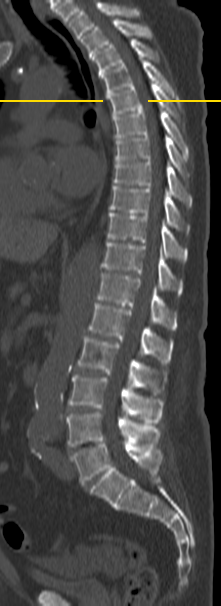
Sagittal CT along the spine; the yellow line, broken over the vertebra, marks the level of the next picture.
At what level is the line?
Level: T5.
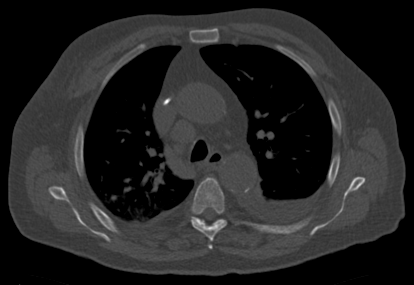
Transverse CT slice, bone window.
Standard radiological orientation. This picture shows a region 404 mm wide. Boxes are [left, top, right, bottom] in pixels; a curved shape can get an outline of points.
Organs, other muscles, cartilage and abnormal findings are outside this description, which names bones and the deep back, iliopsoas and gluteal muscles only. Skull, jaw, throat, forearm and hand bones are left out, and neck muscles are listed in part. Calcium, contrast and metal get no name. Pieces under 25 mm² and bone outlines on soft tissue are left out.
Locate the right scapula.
Outline 53,186 61,187 64,190 79,217 88,227 104,233 109,239 94,233 80,223 68,202 56,199 49,193 48,189.
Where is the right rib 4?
At [75, 127, 82, 177].
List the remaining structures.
Right rib 3: [101, 45, 143, 87]
Left paraspinal muscles: [217, 228, 254, 247]
Left rib 3: [277, 45, 316, 75]
Left rib 5: [328, 155, 339, 186]
Left scapula: outline 355,177 363,177 364,182 357,189 347,194 343,208 338,215 312,233 311,231 315,226 330,220 338,212 343,196
T5: [192, 178, 223, 214] and outline 192,218 197,218 206,225 213,225 220,219 226,222 225,226 214,233 211,247 209,247 210,239 192,226
Right paraspinal muscles: [166, 230, 205, 251]
Left rib 6: [240, 221, 307, 233]
Left rib 4: [329, 101, 340, 135]
Sternum: [189, 28, 218, 42]
Right rib 5: [90, 204, 117, 232]